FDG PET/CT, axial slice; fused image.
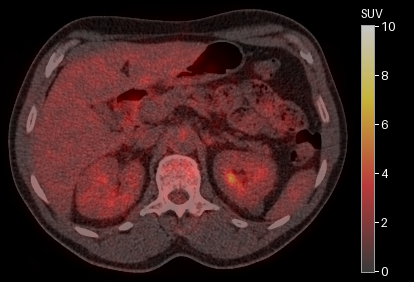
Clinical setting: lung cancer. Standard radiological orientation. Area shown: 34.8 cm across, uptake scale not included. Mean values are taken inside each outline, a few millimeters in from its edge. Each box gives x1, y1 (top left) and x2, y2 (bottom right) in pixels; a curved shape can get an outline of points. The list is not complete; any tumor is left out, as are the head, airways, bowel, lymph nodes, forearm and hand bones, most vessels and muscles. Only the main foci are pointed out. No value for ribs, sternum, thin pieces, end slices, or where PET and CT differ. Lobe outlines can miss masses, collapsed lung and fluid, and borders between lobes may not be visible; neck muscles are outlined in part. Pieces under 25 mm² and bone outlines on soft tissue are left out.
Abdominal level.
The left adrenal gland is at x1=205 y1=133 x2=224 y2=143. Gallbladder at x1=94 y1=103 x2=110 y2=120. The left kidney is at x1=213 y1=150 x2=276 y2=206, SUVmean 2.4. Right kidney x1=76 y1=156 x2=144 y2=219: SUVmean 2.4. The liver is at outline 119,41 133,44 184,41 206,45 183,68 164,79 146,88 130,88 103,102 90,104 110,131 119,133 123,139 118,148 99,155 81,170 72,189 70,212 65,216 54,208 34,168 37,118 57,75 70,62 77,47, SUVmean 1.8. Pancreas x1=139 y1=86 x2=204 y2=120 and x1=224 y1=133 x2=269 y2=152: SUVmean 1.4. The spleen is at x1=267 y1=169 x2=315 y2=219, SUVmean 1.6. Stomach, x1=160 y1=39 x2=246 y2=85, SUVmean 1.0. Aorta x1=168 y1=126 x2=196 y2=151: SUVmean 1.9. The inferior vena cava is at x1=136 y1=127 x2=159 y2=148, SUVmean 1.5. Portal and splenic vein at x1=176 y1=98 x2=206 y2=115. Left deep back muscles, x1=185 y1=212 x2=258 y2=254, SUVmean 0.7. Right deep back muscles, x1=100 y1=215 x2=175 y2=257, SUVmean 0.6. Right psoas: x1=147 y1=186 x2=152 y2=195. Vertebra, x1=140 y1=155 x2=218 y2=216, SUVmean 2.4. Right ribs: x1=27 y1=106 x2=36 y2=131 and x1=31 y1=175 x2=46 y2=200 and x1=119 y1=223 x2=132 y2=229 and x1=74 y1=227 x2=96 y2=236. Left ribs: x1=317 y1=96 x2=327 y2=120 and x1=316 y1=160 x2=326 y2=185 and x1=270 y1=215 x2=289 y2=228 and x1=233 y1=220 x2=247 y2=226.
On PET there is increased uptake at x1=226 y1=173 x2=236 y2=183, in or next to the left kidney (peak SUV 5.5 in this picture).